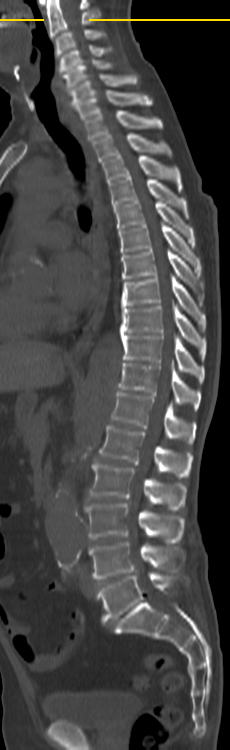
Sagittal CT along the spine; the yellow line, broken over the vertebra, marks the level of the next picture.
The slice is at C2.
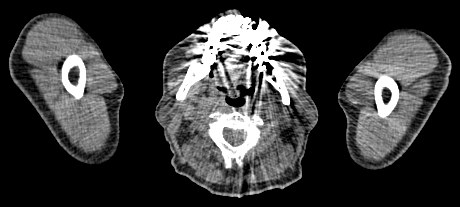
Axial CT, soft-tissue window.
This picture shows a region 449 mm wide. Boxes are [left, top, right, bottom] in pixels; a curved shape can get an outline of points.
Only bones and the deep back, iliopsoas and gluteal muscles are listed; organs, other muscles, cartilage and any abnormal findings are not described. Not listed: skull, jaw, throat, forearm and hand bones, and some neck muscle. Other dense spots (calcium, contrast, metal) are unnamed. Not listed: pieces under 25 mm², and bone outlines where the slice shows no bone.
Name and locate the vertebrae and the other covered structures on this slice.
The C2 vertebra is at [210, 112, 262, 168]. The left humerus is at [374, 75, 398, 117]. The right humerus is at [62, 54, 85, 99].